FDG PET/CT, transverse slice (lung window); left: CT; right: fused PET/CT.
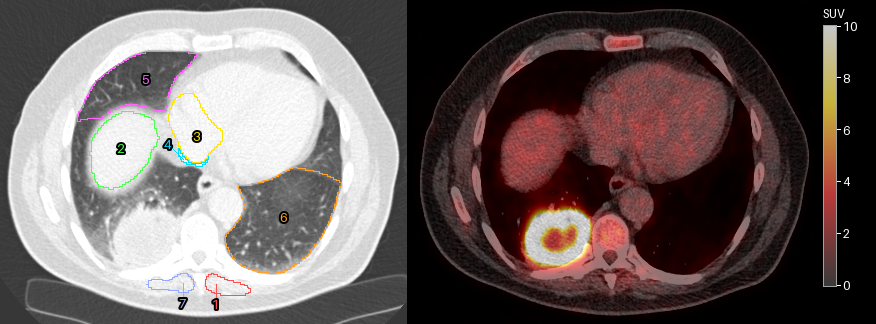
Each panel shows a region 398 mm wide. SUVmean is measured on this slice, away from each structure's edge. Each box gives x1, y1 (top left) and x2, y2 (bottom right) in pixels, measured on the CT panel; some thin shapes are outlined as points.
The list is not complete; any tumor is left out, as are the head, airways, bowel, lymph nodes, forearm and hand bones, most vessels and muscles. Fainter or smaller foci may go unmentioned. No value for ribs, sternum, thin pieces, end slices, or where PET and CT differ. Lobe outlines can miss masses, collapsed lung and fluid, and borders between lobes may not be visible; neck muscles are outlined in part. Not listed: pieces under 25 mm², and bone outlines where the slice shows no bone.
Level of the lung bases and upper abdomen.
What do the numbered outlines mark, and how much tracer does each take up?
1: left deep back muscles, SUVmean 1.2
2: liver, SUVmean 2.3
3: right atrium, SUVmean 1.7
4: inferior vena cava
5: right middle lobe, SUVmean 0.4
6: left lower lobe, SUVmean 0.5
7: right deep back muscles, SUVmean 1.1
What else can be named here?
Right lower lobe: outline 88,119 99,119 86,142 84,163 90,187 112,197 112,202 117,195 126,196 145,177 157,154 177,167 200,170 196,181 197,198 180,214 175,213 166,205 166,195 160,197 159,189 147,187 133,198 136,201 134,206 127,203 118,214 121,206 114,210 112,214 117,216 114,222 110,221 111,213 103,217 104,228 99,231 105,233 106,243 99,240 104,239 102,233 94,235 93,231 89,236 81,225 74,204 70,176 75,123 and x1=141 y1=191 x2=158 y2=205; SUVmean 0.7
Left upper lobe: x1=297 y1=100 x2=342 y2=181 and x1=286 y1=53 x2=313 y2=78; SUVmean 0.5
Myocardium: outline 285,76 304,79 313,87 317,97 316,121 301,152 287,166 268,175 252,175 243,165 268,162 284,153 298,138 311,109 309,94 296,84 285,84 272,90 253,118 236,131 230,147 226,142 225,128 261,85; SUVmean 1.5
Left atrium: x1=232 y1=153 x2=240 y2=162
Left ventricle: x1=231 y1=85 x2=310 y2=164; SUVmean 1.6
Right ventricle: x1=194 y1=62 x2=285 y2=129; SUVmean 1.6
Aorta: x1=208 y1=187 x2=242 y2=221; SUVmean 1.4
Right scapula: x1=40 y1=187 x2=59 y2=222
Sternum: x1=192 y1=35 x2=232 y2=50
Vertebrae (parts of two levels): x1=164 y1=215 x2=221 y2=278 and x1=193 y1=273 x2=205 y2=286; SUVmean 3.3
Right ribs: x1=92 y1=48 x2=119 y2=81 and x1=63 y1=108 x2=73 y2=142 and x1=61 y1=165 x2=68 y2=199 and x1=71 y1=222 x2=102 y2=267 and outline 176,244 180,248 181,257 170,264 162,275 144,278 120,275 121,271 137,270 160,262
Left ribs: x1=302 y1=50 x2=319 y2=79 and x1=340 y1=108 x2=348 y2=138 and x1=343 y1=162 x2=351 y2=190 and x1=317 y1=216 x2=337 y2=253 and outline 220,245 237,265 246,270 266,276 291,274 290,278 282,283 261,283 235,277 216,256
Increased uptake in the chest, right of the midline, next to the right lower lobe and a right rib covers x1=110 y1=202 x2=181 y2=268 (peak above SUV 10, the top of the scale).